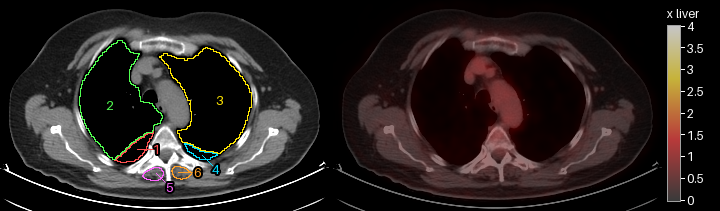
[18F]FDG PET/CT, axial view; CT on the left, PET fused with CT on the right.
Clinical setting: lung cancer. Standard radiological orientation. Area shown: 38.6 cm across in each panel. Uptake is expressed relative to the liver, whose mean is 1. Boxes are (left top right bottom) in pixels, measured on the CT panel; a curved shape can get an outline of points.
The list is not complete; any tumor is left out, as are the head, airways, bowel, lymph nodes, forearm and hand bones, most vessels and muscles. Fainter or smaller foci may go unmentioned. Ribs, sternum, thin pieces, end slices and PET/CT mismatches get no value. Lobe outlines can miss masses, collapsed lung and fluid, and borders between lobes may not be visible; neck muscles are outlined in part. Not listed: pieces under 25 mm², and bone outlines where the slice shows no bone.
The slice passes through the chest.
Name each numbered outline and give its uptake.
1: right lower lobe
2: right upper lobe, mean uptake 0.2 times the liver's
3: left upper lobe, mean uptake 0.1 times the liver's
4: left lower lobe
5: right deep back muscles, mean uptake 0.3 times the liver's
6: left deep back muscles
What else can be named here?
Aorta: (159 83 188 125); mean uptake 0.7 times the liver's
Left scapula: outline 269,128 275,128 277,133 267,138 261,151 250,160 236,165 231,173 227,173 226,171 228,168 238,162 249,159 260,149 268,134
Right scapula: outline 56,125 60,126 61,133 69,147 81,158 99,167 100,170 94,170 90,163 80,159 67,148 62,137 57,132 53,133 51,131 51,127
Sternum: (139 37 185 53)
Vertebrae (parts of two levels): (152 126 177 150) and (138 152 162 172) and (168 153 194 169) and (159 163 170 180); mean uptake 0.7 times the liver's
Right ribs: (89 37 112 66) and (77 113 85 135) and (127 146 152 172) and (99 155 112 165)
Left ribs: (229 58 241 72) and (252 88 256 105) and (237 130 248 148) and (176 145 203 167)